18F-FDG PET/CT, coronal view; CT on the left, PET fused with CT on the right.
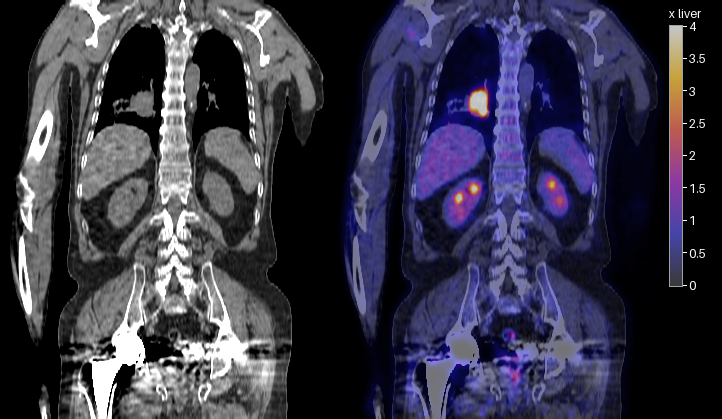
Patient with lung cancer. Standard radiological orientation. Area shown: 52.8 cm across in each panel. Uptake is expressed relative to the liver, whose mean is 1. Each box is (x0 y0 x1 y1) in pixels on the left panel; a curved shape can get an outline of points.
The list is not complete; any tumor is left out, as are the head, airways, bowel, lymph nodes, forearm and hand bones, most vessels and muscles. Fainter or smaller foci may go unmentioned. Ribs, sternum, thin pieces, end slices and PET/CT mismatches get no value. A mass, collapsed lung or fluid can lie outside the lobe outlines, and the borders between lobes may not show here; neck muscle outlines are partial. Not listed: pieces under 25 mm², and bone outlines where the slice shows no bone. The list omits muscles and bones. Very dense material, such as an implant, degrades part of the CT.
The plane lies in the back part of the trunk.
The left kidney is at (203 172 233 215), mean uptake 1.5 times the liver's. Right kidney (108 178 147 227): mean uptake 1.6 times the liver's. Liver (84 125 150 199): mean uptake on this slice 1.1 times the whole liver's mean. The left lower lobe is at (192 53 248 146), mean uptake 0.3 times the liver's. Right lower lobe outline 145,69 163,69 160,91 160,124 157,128 156,152 154,152 148,131 144,130 143,127 139,127 138,124 128,124 123,115 123,113 133,113 139,119 151,119 153,121 157,112 156,103 159,99 156,90 157,84 153,77 149,78 149,83 143,83 142,87 138,87 134,93 132,90 130,96 115,96 110,103 112,112 108,112 106,116 107,119 111,116 108,119 108,124 104,124 103,127 102,124 99,130 96,130 100,106 108,84 112,84 117,78 125,78 126,75 144,72 and (115 116 119 121): mean uptake 0.4 times the liver's. Left upper lobe, (195 31 244 96), mean uptake 0.2 times the liver's. Right upper lobe, (105 25 164 87), mean uptake 0.3 times the liver's. Spleen, (205 128 257 193), mean uptake 0.9 times the liver's. The aorta is at (185 63 200 112), mean uptake 0.7 times the liver's.
On PET there is increased uptake at (213 178 221 190) and (222 197 228 202), in or next to the left kidney (brightest of these: peak uptake 3.6 times the liver's mean). On PET there is increased uptake at (120 194 129 205) and (135 184 145 193), in or next to the right kidney (brightest of these: peak above 4 times the liver's mean, the top of the scale).
A focus of increased uptake lies in the right lung field, in or next to the right lower lobe, at (133 88 155 118); peak above 4 times the liver's mean, the top of the scale.